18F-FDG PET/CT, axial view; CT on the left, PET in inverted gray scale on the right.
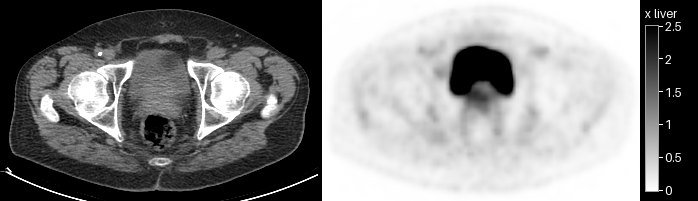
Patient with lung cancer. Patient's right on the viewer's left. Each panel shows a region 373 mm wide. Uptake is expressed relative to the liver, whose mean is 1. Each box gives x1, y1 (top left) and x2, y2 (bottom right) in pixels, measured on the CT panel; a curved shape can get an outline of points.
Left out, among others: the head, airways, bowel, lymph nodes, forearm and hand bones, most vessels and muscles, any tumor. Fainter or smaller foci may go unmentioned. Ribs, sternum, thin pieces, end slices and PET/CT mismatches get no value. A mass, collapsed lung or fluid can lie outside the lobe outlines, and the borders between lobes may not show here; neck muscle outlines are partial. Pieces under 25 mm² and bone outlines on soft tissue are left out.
Pelvic level.
[{"structure": "urinary bladder", "location": "x1=129 y1=50 x2=189 y2=98", "uptake": "peak above 2.5 times the liver's mean, the top of the scale"}, {"structure": "left external iliac or femoral artery", "location": "x1=217 y1=49 x2=225 y2=57"}, {"structure": "right external iliac or femoral artery", "location": "x1=95 y1=48 x2=102 y2=55"}, {"structure": "left external iliac or femoral vein", "location": "x1=206 y1=49 x2=217 y2=60"}, {"structure": "right external iliac or femoral vein", "location": "x1=102 y1=49 x2=114 y2=60"}, {"structure": "left gluteus maximus", "location": "x1=181 y1=121 x2=268 y2=171", "uptake": "mean uptake 0.3 times the liver's"}, {"structure": "right gluteus maximus", "location": "x1=38 y1=120 x2=138 y2=171", "uptake": "mean uptake 0.3 times the liver's"}, {"structure": "right gluteus medius", "location": "x1=29 y1=78 x2=42 y2=109", "uptake": "mean uptake 0.5 times the liver's"}, {"structure": "left iliopsoas", "location": "x1=222 y1=51 x2=253 y2=69", "uptake": "mean uptake 0.4 times the liver's"}, {"structure": "right iliopsoas", "location": "x1=68 y1=52 x2=96 y2=67", "uptake": "mean uptake 0.3 times the liver's"}, {"structure": "left hip bone around the acetabulum", "location": "x1=188 y1=61 x2=238 y2=139", "uptake": "mean uptake 0.5 times the liver's"}, {"structure": "right hip bone around the acetabulum", "location": "outline 129,61 132,61 130,74 121,85 116,104 116,122 120,134 118,140 81,113 100,105 112,89 96,74 97,69", "uptake": "mean uptake 0.6 times the liver's"}, {"structure": "coccyx or lowest sacrum", "location": "x1=154 y1=158 x2=169 y2=165"}, {"structure": "left femur", "location": "x1=211 y1=71 x2=250 y2=113 and x1=264 y1=98 x2=275 y2=115", "uptake": "mean uptake 0.1 times the liver's"}, {"structure": "right femur", "location": "x1=66 y1=71 x2=108 y2=114 and x1=41 y1=96 x2=57 y2=120", "uptake": "mean uptake 0.3 times the liver's"}]